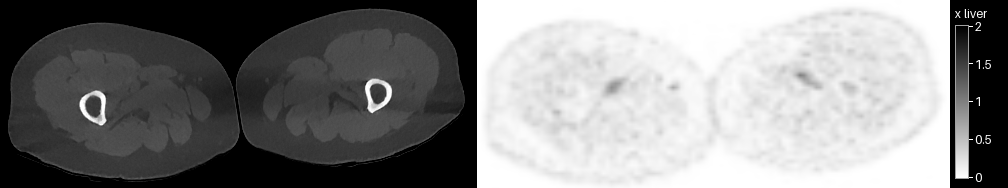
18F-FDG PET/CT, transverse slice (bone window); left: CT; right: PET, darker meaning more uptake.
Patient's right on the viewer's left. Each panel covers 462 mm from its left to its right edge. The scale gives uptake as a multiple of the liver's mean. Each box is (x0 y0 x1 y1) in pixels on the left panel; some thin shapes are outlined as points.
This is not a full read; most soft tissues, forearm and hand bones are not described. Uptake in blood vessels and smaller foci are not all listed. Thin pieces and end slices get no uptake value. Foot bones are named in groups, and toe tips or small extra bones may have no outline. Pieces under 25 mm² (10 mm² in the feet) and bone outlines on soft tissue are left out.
Thighs.
Structures:
- Left femur: (366 75 392 111); about 0.2 x liver
- Right femur: (79 88 105 125); about 0.1 x liver